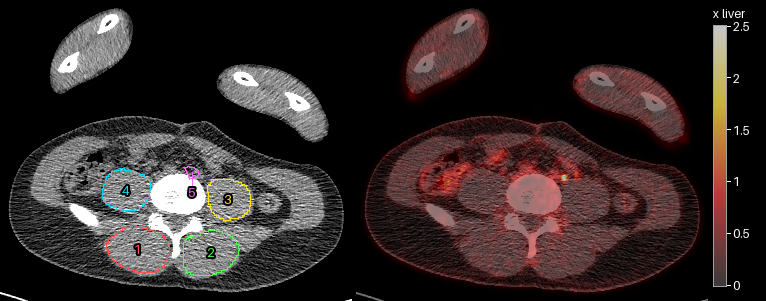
FDG PET/CT, axial slice; CT on the left, PET fused with CT on the right.
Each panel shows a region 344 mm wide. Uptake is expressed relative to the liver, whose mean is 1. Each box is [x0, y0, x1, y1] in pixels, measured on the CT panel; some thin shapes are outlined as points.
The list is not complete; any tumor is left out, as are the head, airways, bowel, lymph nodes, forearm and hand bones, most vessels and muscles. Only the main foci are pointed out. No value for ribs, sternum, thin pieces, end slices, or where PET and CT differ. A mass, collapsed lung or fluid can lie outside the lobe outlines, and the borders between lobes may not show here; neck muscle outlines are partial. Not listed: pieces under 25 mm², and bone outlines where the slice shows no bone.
Lower abdomen, at the iliac crests.
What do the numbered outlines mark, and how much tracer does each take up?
1: right deep back muscles, mean uptake 0.2 times the liver's
2: left deep back muscles, mean uptake 0.2 times the liver's
3: left psoas, mean uptake 0.2 times the liver's
4: right psoas, mean uptake 0.2 times the liver's
5: left common iliac vein
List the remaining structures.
Left common iliac artery: [196, 170, 204, 178]
Right common iliac artery: [163, 164, 175, 172]
Right common iliac vein: [154, 173, 165, 176]
Right ilium: [68, 202, 101, 227]
Vertebrae (parts of two levels): [151, 174, 204, 213] and [148, 213, 156, 223] and [151, 218, 171, 235] and [173, 221, 201, 255]; mean uptake 0.6 times the liver's